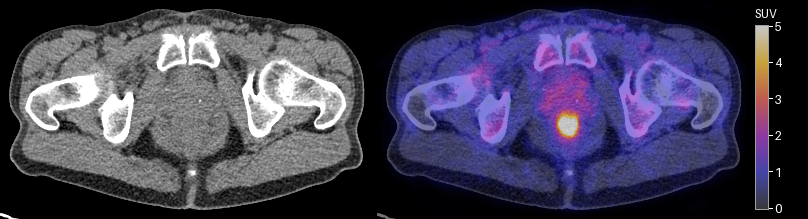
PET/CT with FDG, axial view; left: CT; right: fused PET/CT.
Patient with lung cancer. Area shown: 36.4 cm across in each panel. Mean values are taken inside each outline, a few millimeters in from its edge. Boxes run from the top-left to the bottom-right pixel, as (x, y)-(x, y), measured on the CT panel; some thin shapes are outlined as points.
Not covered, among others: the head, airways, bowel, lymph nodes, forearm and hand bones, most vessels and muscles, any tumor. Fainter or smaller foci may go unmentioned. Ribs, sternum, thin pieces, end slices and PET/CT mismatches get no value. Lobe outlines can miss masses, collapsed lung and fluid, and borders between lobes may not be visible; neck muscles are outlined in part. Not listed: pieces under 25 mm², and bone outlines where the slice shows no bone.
Pelvic level.
Outlined structures:
- Left femoral artery: (263, 34)-(273, 43)
- Left femoral vein: (249, 34)-(262, 45)
- Left gluteus maximus: (209, 131)-(347, 190); mean SUV 0.6
- Right gluteus maximus: (26, 132)-(174, 190); mean SUV 0.5
- Left iliopsoas muscle: (277, 38)-(313, 68); mean SUV 0.8
- Right iliopsoas muscle: (64, 48)-(96, 68); mean SUV 0.8
- Left acetabulum and ischium: (243, 74)-(283, 137); mean SUV 1.5
- Left pubis: (189, 31)-(219, 67); mean SUV 1.6
- Right ischium: (101, 92)-(133, 144); mean SUV 1.4
- Right pubis: (157, 34)-(185, 71); mean SUV 1.7
- Left femur: (258, 58)-(345, 127); mean SUV 0.9
- Right femur: (26, 72)-(101, 129); mean SUV 0.8
Further areas of uptake in the abdomen or pelvis: (181, 115)-(200, 135); peak above the display maximum of SUV 5.